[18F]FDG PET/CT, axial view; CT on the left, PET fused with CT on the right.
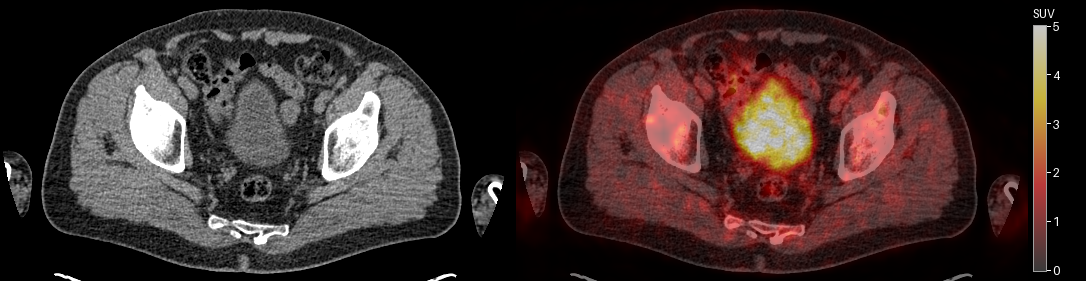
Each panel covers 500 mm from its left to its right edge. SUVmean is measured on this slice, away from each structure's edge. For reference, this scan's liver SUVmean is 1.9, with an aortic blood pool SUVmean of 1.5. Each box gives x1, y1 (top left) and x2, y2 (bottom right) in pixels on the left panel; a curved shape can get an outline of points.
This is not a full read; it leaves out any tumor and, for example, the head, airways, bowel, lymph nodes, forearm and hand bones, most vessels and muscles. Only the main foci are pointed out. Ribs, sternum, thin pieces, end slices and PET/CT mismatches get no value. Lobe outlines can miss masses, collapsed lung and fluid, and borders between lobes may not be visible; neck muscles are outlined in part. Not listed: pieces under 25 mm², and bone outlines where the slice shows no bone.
Pelvic level.
Urinary bladder x1=230 y1=82 x2=276 y2=137 and x1=230 y1=140 x2=287 y2=164: peak above SUV 5, the top of the scale. Left external iliac artery: x1=321 y1=90 x2=333 y2=99. The right external iliac artery is at x1=177 y1=76 x2=188 y2=87. Left external iliac vein at x1=314 y1=94 x2=327 y2=113. The right external iliac vein is at x1=184 y1=83 x2=197 y2=98. Left gluteus maximus, x1=288 y1=174 x2=434 y2=246, SUVmean 0.8. Right gluteus maximus, x1=74 y1=153 x2=211 y2=242, SUVmean 0.8. Left gluteus medius x1=380 y1=86 x2=436 y2=178: SUVmean 0.7. The right gluteus medius is at x1=75 y1=76 x2=113 y2=162, SUVmean 0.8. Left gluteus minimus outline 388,90 393,91 399,117 396,142 384,161 368,172 358,173 368,164 383,136 383,93: SUVmean 0.9. Right gluteus minimus, outline 124,77 128,77 128,84 122,97 123,124 142,159 121,149 107,127 107,108 112,91, SUVmean 0.9. The left iliopsoas is at x1=328 y1=66 x2=376 y2=118, SUVmean 0.8. Right iliopsoas, x1=143 y1=62 x2=182 y2=107, SUVmean 1.0. Left ilium and acetabulum x1=321 y1=91 x2=379 y2=179: SUVmean 1.5. Right ilium and acetabulum x1=131 y1=85 x2=185 y2=172: SUVmean 1.4. Sacrum x1=231 y1=220 x2=288 y2=244 and x1=208 y1=216 x2=228 y2=227: SUVmean 1.4.
On PET there is increased uptake at x1=221 y1=96 x2=293 y2=160, in or next to the urinary bladder (peak above SUV 5, the top of the scale).